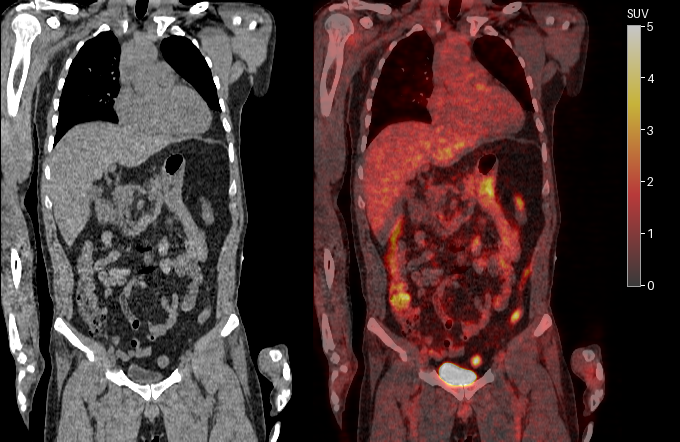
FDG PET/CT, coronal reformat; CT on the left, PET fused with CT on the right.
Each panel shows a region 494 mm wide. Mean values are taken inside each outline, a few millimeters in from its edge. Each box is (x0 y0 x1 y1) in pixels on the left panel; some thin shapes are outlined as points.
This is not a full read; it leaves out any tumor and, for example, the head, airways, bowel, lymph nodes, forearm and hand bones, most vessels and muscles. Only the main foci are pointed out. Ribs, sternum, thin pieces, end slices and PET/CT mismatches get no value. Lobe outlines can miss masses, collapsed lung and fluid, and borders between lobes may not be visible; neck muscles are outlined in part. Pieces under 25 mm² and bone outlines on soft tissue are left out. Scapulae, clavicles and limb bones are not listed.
The plane lies in the middle of the trunk.
Gallbladder (87 185 100 199): SUVmean 1.1. Liver, (49 122 177 244), SUVmean 1.6. Right lower lobe outline 63,105 75,110 94,110 103,114 110,121 95,119 94,121 72,124 53,143 56,136 59,109: SUVmean 0.3. Right middle lobe (58 82 118 123): SUVmean 0.5. Left upper lobe (161 36 219 111): SUVmean 0.4. Right upper lobe (63 32 119 87): SUVmean 0.4. Pancreas (108 187 132 231) and (148 178 164 201): SUVmean 1.1. Stomach, (161 154 185 184), SUVmean 1.1. Myocardium, outline 167,84 188,86 202,97 210,110 210,124 203,132 200,134 175,134 161,124 153,105 163,105 172,121 184,129 199,129 206,123 204,110 199,101 190,93 181,91 170,98 165,98 161,90, SUVmean 1.3. Right atrium, (115 88 148 130), SUVmean 1.3. Left ventricle, (153 92 205 128), SUVmean 1.2. The right ventricle is at (144 107 170 134), SUVmean 1.4. The aorta is at (131 41 158 100) and (144 253 150 263) and (142 238 146 244), SUVmean 1.3. Left iliac or femoral artery: (185 348 190 355). Right iliac or femoral artery at (135 275 143 284) and (108 345 113 355). Left iliac or femoral vein: (180 354 189 366). The right iliac or femoral vein is at (111 354 116 364). The portal and splenic vein is at (108 165 114 171) and (129 191 132 199) and (148 195 153 199). Main pulmonary artery (152 62 172 85): SUVmean 1.3. Right gluteus minimus: (60 337 70 355). The left iliopsoas is at (191 318 226 392), SUVmean 0.6. Right iliopsoas outline 77,331 91,337 107,350 109,362 99,371 97,377 93,368 94,356 79,340 76,334 and (81 384 97 404): SUVmean 0.7. Left hip bone, outline 175,369 177,369 179,379 163,389 157,398 153,398 151,392 152,384 168,378 and (222 315 238 334), SUVmean 1.1. The right hip bone is at outline 119,371 122,371 122,374 131,382 140,386 145,384 148,386 149,396 147,400 139,392 127,385 118,385 107,375 107,373 118,373 and outline 56,318 61,318 67,329 78,339 78,342 85,346 86,351 71,344 62,332 55,329 54,322 and (88 352 92 359), SUVmean 1.0. Right ribs: (93 24 108 36) and (76 41 83 50) and (65 60 70 68) and (58 79 63 89) and (53 99 58 109) and (53 116 57 126) and (48 137 52 149) and (45 165 48 177) and (45 195 50 207). Left ribs at (173 26 183 35) and (192 39 198 48) and (206 58 210 66) and (213 77 219 89) and (219 99 224 111) and (223 118 229 130) and (229 142 232 160) and (229 180 235 192).
Further areas of uptake in the abdomen or pelvis: (126 363 162 385), (161 358 164 362) and (90 296 94 299); highest among them: peak above SUV 5, the top of the scale.